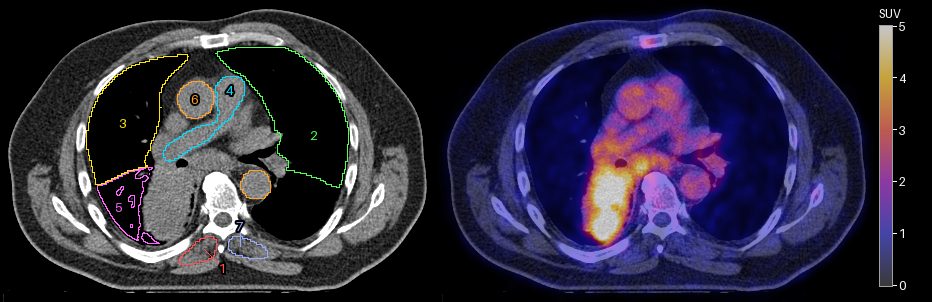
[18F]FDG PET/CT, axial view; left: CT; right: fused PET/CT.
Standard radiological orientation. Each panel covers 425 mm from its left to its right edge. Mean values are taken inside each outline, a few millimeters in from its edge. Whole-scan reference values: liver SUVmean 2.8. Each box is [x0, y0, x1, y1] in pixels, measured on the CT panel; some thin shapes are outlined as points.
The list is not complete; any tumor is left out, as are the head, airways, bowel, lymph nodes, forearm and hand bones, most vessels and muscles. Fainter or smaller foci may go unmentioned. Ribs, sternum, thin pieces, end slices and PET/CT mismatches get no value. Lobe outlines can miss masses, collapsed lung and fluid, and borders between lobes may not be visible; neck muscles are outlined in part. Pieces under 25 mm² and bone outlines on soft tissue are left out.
Chest.
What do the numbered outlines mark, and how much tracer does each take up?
1: right deep back muscles, SUVmean 0.7
2: left upper lobe, SUVmean 0.5, well below the liver
3: right upper lobe, SUVmean 0.6, well below the liver
4: pulmonary artery, SUVmean 2.5, similar to the liver
5: right lower lobe, SUVmean 0.5, well below the liver
6: aorta, SUVmean 2.3, below the liver
7: left deep back muscles, SUVmean 0.8
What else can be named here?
Left lower lobe: [252, 171, 338, 240]; SUVmean 0.6, well below the liver
Right middle lobe: [145, 151, 152, 166]
Left scapula: outline 381,184 384,188 382,200 357,223 344,231 338,231 341,227 356,221 366,213 373,193
Right scapula: outline 53,197 59,199 68,212 88,231 78,228 60,214 54,207
Sternum: [200, 34, 229, 47]
Vertebra: [203, 173, 245, 238]; SUVmean 1.6
Right ribs: [95, 65, 124, 93] and [77, 122, 85, 149] and [78, 171, 90, 193] and [88, 204, 107, 233] and outline 189,237 190,243 181,252 156,261 132,257 120,247 121,242 135,250 154,253 167,250
Left ribs: [316, 62, 344, 98] and [349, 122, 358, 147] and [346, 164, 356, 193] and [241, 205, 248, 218] and [303, 207, 341, 249]
Increased uptake in the chest, right of the midline covers [151, 166, 192, 242] (peak above SUV 5, the top of the scale). Focal uptake in the chest, right of the midline, at [195, 160, 208, 173]: peak SUV 4.7 in this picture.